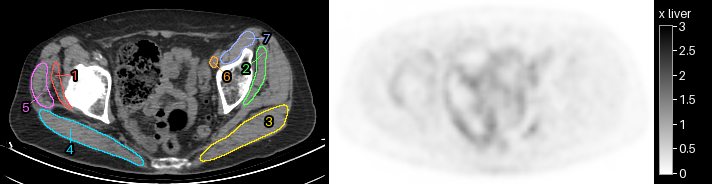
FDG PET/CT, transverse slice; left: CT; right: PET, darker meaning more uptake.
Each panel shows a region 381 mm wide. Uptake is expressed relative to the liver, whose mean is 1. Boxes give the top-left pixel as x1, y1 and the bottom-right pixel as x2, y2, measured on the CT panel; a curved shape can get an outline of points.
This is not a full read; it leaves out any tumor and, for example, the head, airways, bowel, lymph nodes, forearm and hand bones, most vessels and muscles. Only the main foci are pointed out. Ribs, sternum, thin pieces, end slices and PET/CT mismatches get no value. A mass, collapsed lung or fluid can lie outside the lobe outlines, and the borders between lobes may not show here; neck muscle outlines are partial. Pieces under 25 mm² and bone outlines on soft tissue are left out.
Pelvis.
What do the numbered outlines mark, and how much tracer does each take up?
1: right gluteus minimus
2: left gluteus minimus, mean uptake 0.2 times the liver's
3: left gluteus maximus, mean uptake 0.2 times the liver's
4: right gluteus maximus, mean uptake 0.3 times the liver's
5: right gluteus medius, mean uptake 0.3 times the liver's
6: left external iliac or femoral vein
7: left iliopsoas, mean uptake 0.2 times the liver's
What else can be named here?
Left external iliac artery: x1=214 y1=52 x2=219 y2=58
Right external iliac or femoral artery: x1=94 y1=52 x2=101 y2=59
Right external iliac or femoral vein: x1=99 y1=58 x2=107 y2=66
Left gluteus medius: x1=242 y1=47 x2=288 y2=114; mean uptake 0.2 times the liver's
Right iliopsoas: x1=66 y1=43 x2=97 y2=65; mean uptake 0.3 times the liver's
Left ilium: x1=217 y1=48 x2=252 y2=113; mean uptake 0.3 times the liver's
Right ilium and acetabulum: x1=68 y1=64 x2=110 y2=122; mean uptake 0.4 times the liver's
Coccyx or lowest sacrum: x1=154 y1=158 x2=189 y2=167
Right femur: x1=77 y1=89 x2=82 y2=93